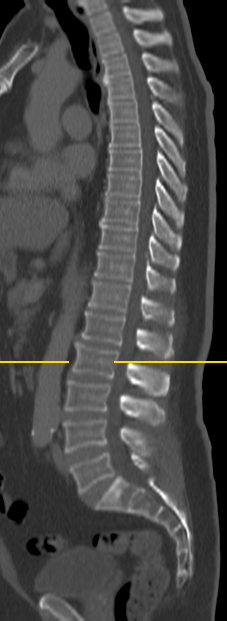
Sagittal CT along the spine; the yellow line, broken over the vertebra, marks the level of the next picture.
The line runs through the body of L2.
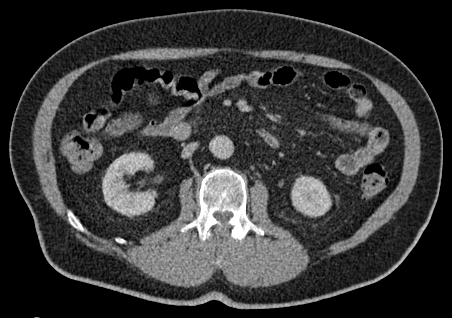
Axial CT, soft-tissue window.
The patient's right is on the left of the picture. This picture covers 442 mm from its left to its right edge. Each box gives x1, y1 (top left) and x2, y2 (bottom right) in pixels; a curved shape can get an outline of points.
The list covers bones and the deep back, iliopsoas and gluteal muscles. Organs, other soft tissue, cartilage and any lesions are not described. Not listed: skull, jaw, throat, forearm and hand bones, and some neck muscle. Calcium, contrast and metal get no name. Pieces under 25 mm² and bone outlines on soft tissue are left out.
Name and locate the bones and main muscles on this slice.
On this slice:
- Part of L1: x1=232 y1=228 x2=237 y2=236
- L2 vertebra: x1=181 y1=169 x2=263 y2=237
- Right 11th rib: x1=67 y1=209 x2=82 y2=230
- Right 12th rib: x1=115 y1=238 x2=123 y2=242
- Left deep back muscles: x1=228 y1=234 x2=302 y2=284
- Right deep back muscles: x1=132 y1=232 x2=216 y2=282
- Left psoas: x1=251 y1=182 x2=267 y2=221
- Right psoas: x1=180 y1=182 x2=194 y2=217